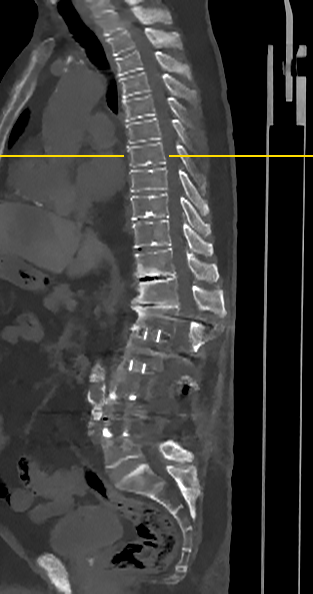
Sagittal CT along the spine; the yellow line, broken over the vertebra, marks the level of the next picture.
Level: T7.
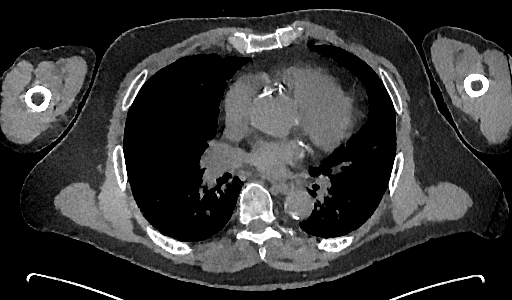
Transverse CT slice, soft-tissue window.
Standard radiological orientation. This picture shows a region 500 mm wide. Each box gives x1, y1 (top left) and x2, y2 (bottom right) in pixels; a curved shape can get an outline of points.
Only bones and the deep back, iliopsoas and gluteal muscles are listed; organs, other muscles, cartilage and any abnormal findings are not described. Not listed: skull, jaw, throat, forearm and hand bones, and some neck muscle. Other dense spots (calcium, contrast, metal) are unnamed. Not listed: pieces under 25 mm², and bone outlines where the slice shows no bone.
Part of T6: x1=259 y1=249 x2=264 y2=258. The T7 vertebra is at x1=239 y1=185 x2=274 y2=224 and x1=238 y1=231 x2=278 y2=245. Left 5th rib: outline 380,69 387,74 399,95 400,108 402,109 400,114 395,110 388,89 381,79. The left 6th rib is at x1=389 y1=154 x2=402 y2=196. The left 7th rib is at x1=315 y1=237 x2=351 y2=251. Right 5th rib: outline 144,71 146,71 145,79 140,84 136,96 130,105 123,110 124,97 131,87 132,81. The right 6th rib is at x1=114 y1=146 x2=126 y2=190. Right 7th rib at outline 147,228 169,240 182,243 189,248 191,246 192,250 187,253 172,253 157,244. Sternum at x1=246 y1=32 x2=282 y2=51. Left humerus at x1=465 y1=73 x2=489 y2=96. The right humerus is at x1=24 y1=85 x2=49 y2=110. The left deep back muscles are at x1=268 y1=240 x2=313 y2=262. Right deep back muscles: x1=204 y1=241 x2=256 y2=264.